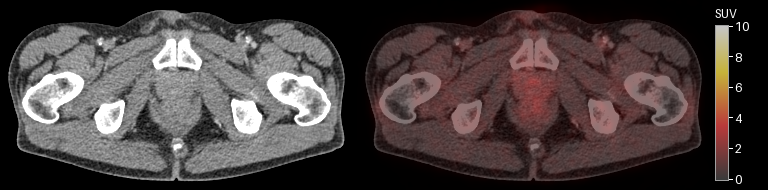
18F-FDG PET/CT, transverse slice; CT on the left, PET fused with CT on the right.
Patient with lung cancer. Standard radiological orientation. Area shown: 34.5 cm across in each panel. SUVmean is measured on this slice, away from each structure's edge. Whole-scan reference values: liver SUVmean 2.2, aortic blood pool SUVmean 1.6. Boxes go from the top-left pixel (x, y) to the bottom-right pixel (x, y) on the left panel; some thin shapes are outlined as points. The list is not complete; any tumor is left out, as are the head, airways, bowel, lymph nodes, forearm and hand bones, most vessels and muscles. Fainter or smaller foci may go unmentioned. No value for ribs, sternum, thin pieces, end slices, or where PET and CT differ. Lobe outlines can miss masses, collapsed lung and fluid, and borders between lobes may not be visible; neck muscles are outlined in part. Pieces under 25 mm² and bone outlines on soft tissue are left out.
Pelvis.
Structures:
- Right femoral artery: (97, 38) to (102, 44)
- Left gluteus maximus: (191, 126) to (327, 170); SUVmean 0.6
- Right gluteus maximus: (28, 123) to (161, 168); SUVmean 0.6
- Left iliopsoas: (259, 43) to (293, 67); SUVmean 0.8
- Right iliopsoas: (63, 45) to (95, 68); SUVmean 0.8
- Left ischium: (232, 99) to (260, 133); SUVmean 1.2
- Left pubic body: (177, 36) to (200, 70); SUVmean 1.2
- Right ischium: (95, 100) to (123, 133); SUVmean 1.0
- Right pubic body: (154, 39) to (174, 70); SUVmean 1.3
- Coccyx or lowest sacrum: (174, 143) to (182, 152)
- Left femur: (266, 72) to (330, 125); SUVmean 0.6
- Right femur: (22, 71) to (84, 123); SUVmean 0.5